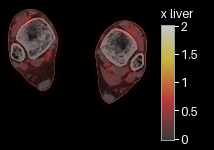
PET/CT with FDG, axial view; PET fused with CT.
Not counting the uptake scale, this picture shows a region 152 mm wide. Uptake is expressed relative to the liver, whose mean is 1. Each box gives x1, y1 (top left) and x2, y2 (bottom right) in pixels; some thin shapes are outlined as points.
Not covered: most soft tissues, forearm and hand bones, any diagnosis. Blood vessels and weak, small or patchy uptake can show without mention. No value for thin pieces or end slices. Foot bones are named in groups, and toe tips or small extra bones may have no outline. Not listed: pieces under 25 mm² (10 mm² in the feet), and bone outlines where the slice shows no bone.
Lower legs.
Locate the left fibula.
At x1=131 y1=53 x2=144 y2=70.
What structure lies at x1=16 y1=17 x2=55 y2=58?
Right tibia, mean uptake 0.1 times the liver's.
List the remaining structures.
Left tibia: x1=102 y1=28 x2=138 y2=67; mean uptake 0.1 times the liver's
Right fibula: x1=11 y1=42 x2=24 y2=59